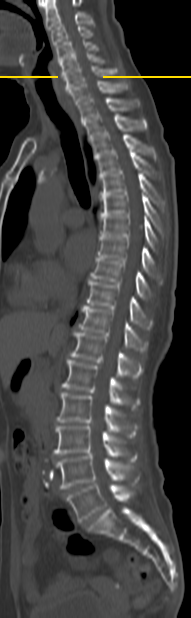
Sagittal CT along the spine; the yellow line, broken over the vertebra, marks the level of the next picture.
The slice is at C6.
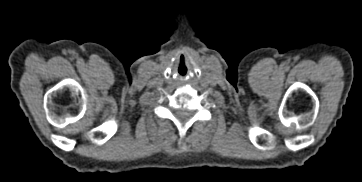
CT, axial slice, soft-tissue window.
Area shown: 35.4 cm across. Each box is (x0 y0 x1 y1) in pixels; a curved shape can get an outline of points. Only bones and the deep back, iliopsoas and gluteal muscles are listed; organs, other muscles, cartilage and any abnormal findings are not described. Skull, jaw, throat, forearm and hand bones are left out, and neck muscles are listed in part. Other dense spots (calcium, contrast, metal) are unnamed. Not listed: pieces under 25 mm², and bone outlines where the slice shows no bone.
[{"structure": "C6", "location": "outline 183,87 191,87 197,95 205,93 199,101 201,107 206,103 214,106 201,108 208,110 210,119 194,120 181,137 174,121 160,115 171,113 184,124 201,111 169,105 165,92 173,95 175,90"}, {"structure": "part of C7", "location": "(154 106 170 114)"}, {"structure": "left clavicle", "location": "(248 126 274 148)"}, {"structure": "right clavicle", "location": "(87 118 117 143)"}, {"structure": "left humerus", "location": "(279 82 318 131)"}, {"structure": "right humerus", "location": "(44 78 86 128)"}, {"structure": "left scapula", "location": "(286 131 312 150)"}, {"structure": "right scapula", "location": "(52 135 74 150)"}, {"structure": "left paraspinal muscles (part)", "location": "(188 123 210 146)"}, {"structure": "right paraspinal muscles (part)", "location": "(148 121 173 146)"}]